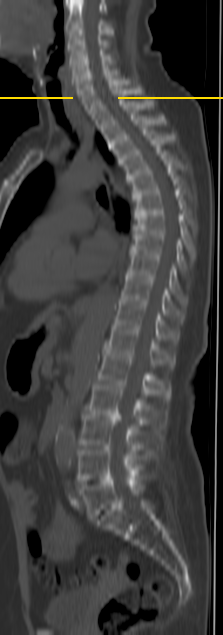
The yellow line on this side view shows where the following axial slice lies.
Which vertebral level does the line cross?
The line runs through the body of C7.
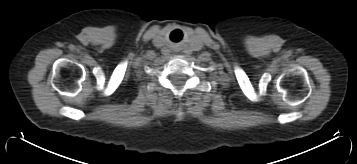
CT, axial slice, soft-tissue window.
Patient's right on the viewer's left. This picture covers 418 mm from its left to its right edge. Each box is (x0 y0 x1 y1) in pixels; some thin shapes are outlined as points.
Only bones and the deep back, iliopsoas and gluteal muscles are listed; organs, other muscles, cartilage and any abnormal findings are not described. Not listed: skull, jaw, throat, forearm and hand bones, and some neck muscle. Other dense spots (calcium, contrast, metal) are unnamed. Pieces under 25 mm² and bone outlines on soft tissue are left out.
C7 vertebra at outline 177,58 187,62 193,72 172,72 164,77 177,91 186,84 192,84 180,95 161,84 155,74 149,74 145,70 148,67 162,71 167,63 and (198 68 208 70). The part of T1 is at (187 78 210 90). Left clavicle: (237 71 262 101). Right clavicle: (101 65 124 96). Left humerus: (277 66 310 105). The right humerus is at (51 58 85 95). Left scapula at (279 111 299 121) and (258 75 269 96). Right scapula: (62 106 82 118) and (94 69 105 91). The left deep back muscles (part) are at (185 91 206 113). Right deep back muscles (part): (150 89 172 111).